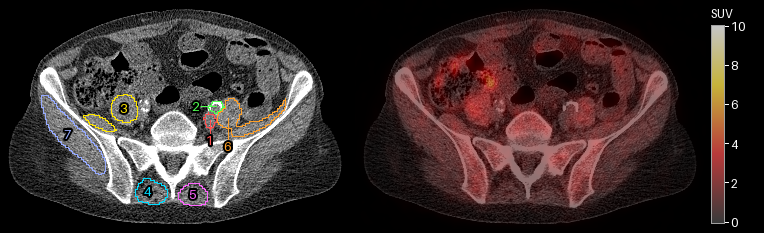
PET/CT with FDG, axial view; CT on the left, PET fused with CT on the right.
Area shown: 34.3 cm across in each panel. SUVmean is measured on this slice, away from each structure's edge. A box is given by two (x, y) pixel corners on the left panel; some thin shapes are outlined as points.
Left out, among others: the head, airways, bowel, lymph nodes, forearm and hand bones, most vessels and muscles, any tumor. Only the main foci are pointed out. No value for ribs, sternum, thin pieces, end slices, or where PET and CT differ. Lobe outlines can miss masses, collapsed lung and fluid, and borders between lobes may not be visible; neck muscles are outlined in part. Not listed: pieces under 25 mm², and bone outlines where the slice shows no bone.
The slice passes through the pelvis.
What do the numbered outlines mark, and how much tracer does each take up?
1: left iliac vein
2: left iliac artery
3: right psoas and iliacus, SUVmean about 2.8
4: right deep back muscles, SUVmean about 0.9
5: left deep back muscles, SUVmean about 0.8
6: left iliopsoas, SUVmean about 2.1
7: right gluteus medius, SUVmean about 1.2
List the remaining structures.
Right iliac artery: (138, 100)-(148, 110)
Right iliac vein: (137, 109)-(147, 120)
Left gluteus maximus: outline (274, 162) (281, 162) (278, 173) (258, 190) (248, 196) (242, 196) (242, 189) (266, 166); SUVmean about 0.8
Right gluteus maximus: (65, 158)-(104, 196); SUVmean about 0.8
Left gluteus medius: outline (306, 97) (313, 100) (313, 111) (304, 134) (293, 145) (271, 157) (251, 181) (245, 181) (242, 171) (252, 148) (288, 120); SUVmean about 1.1
Left ilium: outline (302, 69) (310, 74) (310, 90) (278, 124) (247, 149) (237, 171) (236, 193) (224, 205) (215, 207) (212, 186) (218, 165) (231, 151) (234, 140) (261, 132) (285, 110) (292, 80); SUVmean about 1.9
Right ilium: outline (48, 66) (56, 71) (71, 110) (97, 131) (113, 135) (117, 148) (130, 166) (133, 180) (127, 204) (106, 188) (108, 163) (97, 140) (41, 85) (40, 74); SUVmean about 1.9
Sacrum: outline (120, 137) (145, 145) (191, 142) (199, 146) (218, 140) (228, 140) (231, 144) (214, 158) (207, 174) (188, 173) (178, 181) (172, 197) (171, 188) (153, 164) (145, 170) (138, 170) (129, 152) (118, 145); SUVmean about 2.0
Vertebra: (151, 111)-(196, 139); SUVmean about 2.4
There is increased uptake outside the named organs at (130, 75)-(138, 87) (peak SUV 5.0 in this picture).